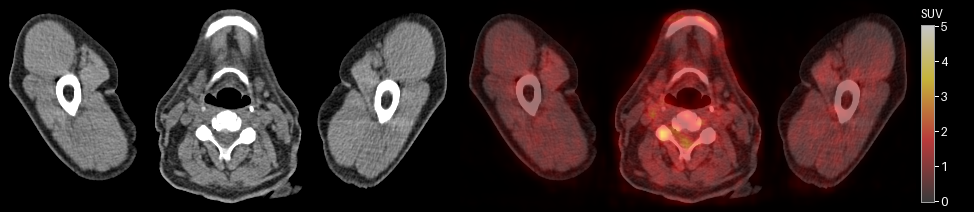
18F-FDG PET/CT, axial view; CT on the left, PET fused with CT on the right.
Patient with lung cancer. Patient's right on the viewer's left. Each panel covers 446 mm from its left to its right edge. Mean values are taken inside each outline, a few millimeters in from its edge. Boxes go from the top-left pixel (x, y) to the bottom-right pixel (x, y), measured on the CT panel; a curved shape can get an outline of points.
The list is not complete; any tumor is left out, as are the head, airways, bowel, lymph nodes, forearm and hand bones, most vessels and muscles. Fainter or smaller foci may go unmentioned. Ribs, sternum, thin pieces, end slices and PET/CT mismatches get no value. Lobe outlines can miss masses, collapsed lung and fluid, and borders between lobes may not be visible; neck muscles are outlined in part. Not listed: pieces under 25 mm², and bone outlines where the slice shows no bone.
Level of the middle cervical spine.
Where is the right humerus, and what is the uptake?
At (56, 73) to (80, 115); mean SUV 0.7.
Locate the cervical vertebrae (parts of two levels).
At (217, 111) to (236, 130) and (212, 117) to (219, 129) and (234, 119) to (239, 129) and (197, 125) to (210, 136) and (242, 128) to (254, 135) and outline (200, 134) (207, 134) (223, 148) (230, 147) (242, 134) (250, 134) (254, 136) (254, 140) (250, 143) (235, 144) (231, 148) (230, 158) (226, 160) (220, 158) (220, 150) (217, 145) (211, 140) (198, 138).
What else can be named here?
Left humerus: (375, 79) to (399, 123); mean SUV 0.9